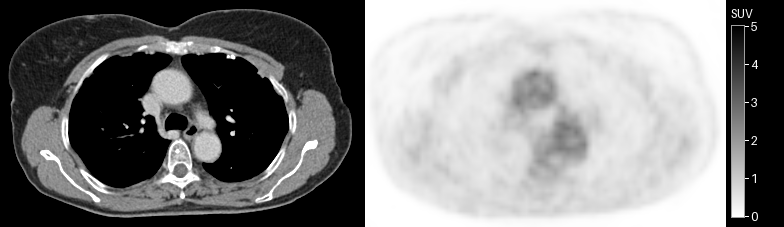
18F-FDG PET/CT, transverse slice; left: CT; right: PET, darker meaning more uptake.
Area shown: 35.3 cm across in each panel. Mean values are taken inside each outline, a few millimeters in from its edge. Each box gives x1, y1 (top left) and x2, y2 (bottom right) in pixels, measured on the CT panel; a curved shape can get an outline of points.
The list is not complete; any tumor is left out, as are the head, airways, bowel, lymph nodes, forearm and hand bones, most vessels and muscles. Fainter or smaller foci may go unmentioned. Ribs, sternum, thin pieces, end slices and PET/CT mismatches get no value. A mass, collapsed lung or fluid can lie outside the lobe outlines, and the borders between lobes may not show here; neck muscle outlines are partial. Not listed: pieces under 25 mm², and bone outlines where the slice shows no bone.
Thoracic level.
Lower lobe of the left lung, x1=202 y1=152 x2=275 y2=181, mean SUV 0.6. Lower lobe of the right lung, x1=79 y1=150 x2=165 y2=186, mean SUV 0.6. Upper lobe of the left lung, x1=182 y1=53 x2=288 y2=152, mean SUV 0.6. Upper lobe of the right lung x1=69 y1=53 x2=169 y2=158: mean SUV 0.6. Aorta, x1=152 y1=70 x2=191 y2=104 and x1=193 y1=132 x2=221 y2=161, mean SUV 2.1. Left paraspinal muscles, x1=187 y1=182 x2=211 y2=197, mean SUV 0.8. Right paraspinal muscles x1=149 y1=184 x2=178 y2=200: mean SUV 1.0. Left scapula at outline 313,140 316,141 315,147 308,149 303,154 299,166 274,188 272,197 266,200 257,200 267,194 280,179 297,165 303,147 308,141. Right scapula at x1=41 y1=150 x2=98 y2=201. Sternum at x1=164 y1=42 x2=189 y2=53. Vertebra x1=156 y1=141 x2=198 y2=186: mean SUV 1.9. Right ribs: x1=76 y1=56 x2=106 y2=89 and x1=62 y1=119 x2=68 y2=147 and x1=81 y1=170 x2=109 y2=192. The left ribs are at x1=226 y1=52 x2=234 y2=58 and x1=270 y1=79 x2=286 y2=100 and x1=289 y1=112 x2=295 y2=132 and x1=263 y1=150 x2=283 y2=178.